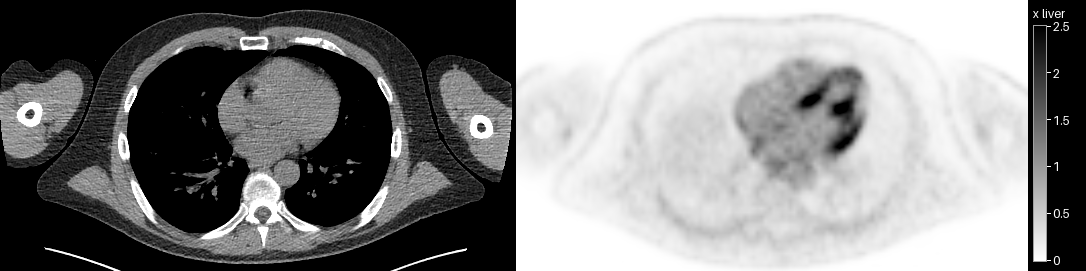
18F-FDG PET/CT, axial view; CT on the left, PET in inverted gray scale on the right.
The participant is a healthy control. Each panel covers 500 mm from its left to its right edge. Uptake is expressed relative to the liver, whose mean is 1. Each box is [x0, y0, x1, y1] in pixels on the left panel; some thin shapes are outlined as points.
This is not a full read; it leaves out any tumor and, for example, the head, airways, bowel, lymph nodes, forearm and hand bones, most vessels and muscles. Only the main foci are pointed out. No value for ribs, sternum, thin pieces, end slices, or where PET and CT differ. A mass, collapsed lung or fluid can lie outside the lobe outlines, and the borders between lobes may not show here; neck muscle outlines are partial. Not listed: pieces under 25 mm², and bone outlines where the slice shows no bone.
Thoracic level.
| Structure | Location | Uptake |
|---|---|---|
| lower lobe of the left lung | [285, 142, 390, 226] | about 0.3 x liver |
| lower lobe of the right lung | [129, 131, 248, 232] | about 0.4 x liver |
| middle lobe of the right lung | [127, 48, 266, 144] | about 0.3 x liver |
| upper lobe of the left lung | outline 292,47 321,48 363,67 377,82 386,101 392,134 390,144 359,141 332,153 316,150 338,120 341,93 323,67 294,55 276,54 | about 0.5 x liver |
| upper lobe of the right lung | [206, 48, 252, 60] | - |
| heart muscle | outline 312,77 325,77 337,86 340,110 330,133 320,141 306,144 300,137 319,129 328,118 331,108 328,92 320,87 314,88 293,108 281,104 281,100 | about 2.1 x liver |
| left atrium | [237, 122, 297, 161] | about 1.0 x liver |
| right atrium | [217, 82, 247, 131] | about 0.9 x liver |
| left ventricle | [277, 88, 330, 136] | about 1.3 x liver |
| right ventricle | [254, 59, 314, 99] | about 0.9 x liver |
| aorta | [275, 161, 300, 187] and [248, 99, 272, 124] | about 1.0 x liver |
| left paraspinal muscles | [268, 228, 311, 248] | about 0.4 x liver |
| right paraspinal muscles | [221, 228, 259, 248] | about 0.5 x liver |
| left humerus | [470, 114, 492, 138] | about 0.2 x liver |
| right humerus | [17, 102, 42, 126] | about 0.2 x liver |
| sternum | [239, 36, 268, 49] | - |
| vertebrae (parts of two levels) | [272, 182, 279, 199] and [246, 202, 280, 222] and [258, 226, 267, 242] | - |
| right ribs | [124, 88, 136, 111] and [118, 134, 128, 159] and outline 132,182 136,183 140,192 153,209 153,218 156,222 152,221 144,213 135,196 and outline 242,204 246,208 246,214 231,230 204,239 204,235 231,220 | - |
| left ribs | [336, 47, 344, 55] and [378, 79, 391, 102] and [391, 131, 400, 158] and outline 383,189 385,189 384,199 376,213 365,224 354,228 360,222 361,213 and outline 280,202 290,214 317,228 318,231 307,231 295,227 279,212 | - |